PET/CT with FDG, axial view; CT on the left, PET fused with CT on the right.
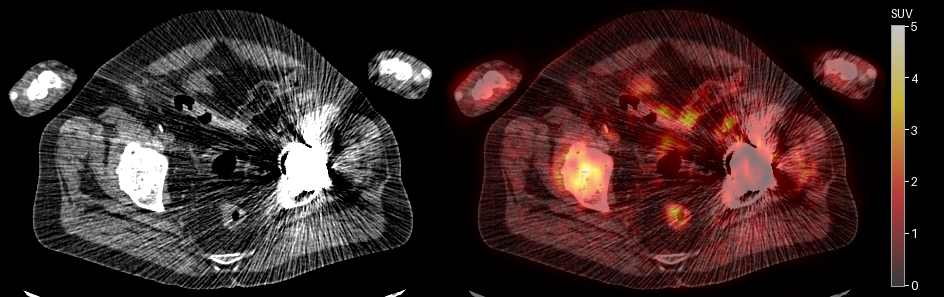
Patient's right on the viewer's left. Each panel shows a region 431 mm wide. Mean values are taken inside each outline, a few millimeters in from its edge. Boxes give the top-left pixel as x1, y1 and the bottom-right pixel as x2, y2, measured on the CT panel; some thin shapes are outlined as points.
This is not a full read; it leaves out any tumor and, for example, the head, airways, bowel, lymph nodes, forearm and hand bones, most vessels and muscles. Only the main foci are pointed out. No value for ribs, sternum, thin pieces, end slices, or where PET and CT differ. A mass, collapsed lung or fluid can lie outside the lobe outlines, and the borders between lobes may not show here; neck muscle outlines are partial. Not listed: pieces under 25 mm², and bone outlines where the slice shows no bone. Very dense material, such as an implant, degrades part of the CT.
Pelvic level.
Anatomy and uptake:
Left external iliac or femoral artery: x1=282 y1=114 x2=295 y2=125
Right external iliac or femoral artery: x1=156 y1=125 x2=161 y2=132
Right external iliac or femoral vein: x1=162 y1=131 x2=174 y2=142
Left gluteus maximus: x1=253 y1=205 x2=380 y2=267; SUVmean about 0.9
Right gluteus maximus: x1=64 y1=205 x2=197 y2=273; SUVmean about 0.7
Right gluteus medius: x1=55 y1=136 x2=92 y2=202; SUVmean about 0.8
Left gluteus minimus: x1=341 y1=151 x2=352 y2=170
Right gluteus minimus: outline 95,148 100,149 104,170 128,197 128,202 107,195 93,178 89,162; SUVmean about 1.0
Right iliopsoas: x1=115 y1=114 x2=158 y2=148; SUVmean about 1.0
Left hip bone: x1=278 y1=125 x2=329 y2=209; SUVmean about 0.9
Right ilium and acetabulum: x1=118 y1=142 x2=168 y2=212; SUVmean about 2.6
Sacrum: x1=209 y1=253 x2=245 y2=264
Left femur: x1=284 y1=155 x2=329 y2=193; SUVmean about 1.1